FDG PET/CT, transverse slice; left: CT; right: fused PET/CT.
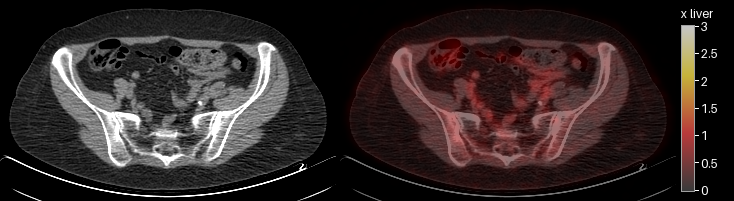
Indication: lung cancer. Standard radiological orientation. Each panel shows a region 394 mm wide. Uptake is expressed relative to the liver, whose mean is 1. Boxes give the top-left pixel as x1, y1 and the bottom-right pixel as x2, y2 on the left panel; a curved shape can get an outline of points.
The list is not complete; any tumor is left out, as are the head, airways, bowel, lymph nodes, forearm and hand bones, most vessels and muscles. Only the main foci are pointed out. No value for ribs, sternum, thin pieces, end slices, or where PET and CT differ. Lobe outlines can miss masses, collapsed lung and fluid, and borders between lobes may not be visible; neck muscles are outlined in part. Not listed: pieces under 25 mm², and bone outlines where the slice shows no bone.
Pelvic level.
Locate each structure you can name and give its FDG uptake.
Structures:
Right iliac artery: x1=130 y1=83 x2=135 y2=88
Left iliac vein: x1=199 y1=94 x2=208 y2=104
Right iliac vein: x1=127 y1=90 x2=132 y2=98
Left deep back muscles: x1=177 y1=159 x2=188 y2=164
Right deep back muscles: x1=141 y1=157 x2=161 y2=164
Left gluteus maximus: outline 256,131 260,136 255,143 219,161 227,147; mean uptake 0.3 times the liver's
Right gluteus maximus: x1=79 y1=130 x2=106 y2=158
Left gluteus medius: outline 278,64 283,67 287,78 280,106 266,121 228,142 229,134 239,118 271,87; mean uptake 0.3 times the liver's
Right gluteus medius: outline 52,74 95,117 103,131 103,141 93,136 62,106 52,87; mean uptake 0.3 times the liver's
Left iliopsoas: outline 258,62 260,76 253,93 233,107 218,108 205,92 206,87 221,82 228,93 244,88 252,80; mean uptake 0.3 times the liver's
Right iliopsoas: x1=79 y1=80 x2=129 y2=110; mean uptake 0.3 times the liver's
Left ilium: outline 260,43 268,43 274,48 270,54 269,75 265,87 235,118 219,154 208,160 205,154 212,139 212,127 217,112 239,107 254,93 259,83; mean uptake 0.4 times the liver's
Right ilium: outline 62,48 66,48 71,55 72,76 83,95 93,105 116,113 118,134 128,155 128,161 123,166 115,164 109,156 107,139 99,117 64,82 54,66 53,57; mean uptake 0.5 times the liver's
Sacrum: x1=116 y1=113 x2=214 y2=165; mean uptake 0.3 times the liver's